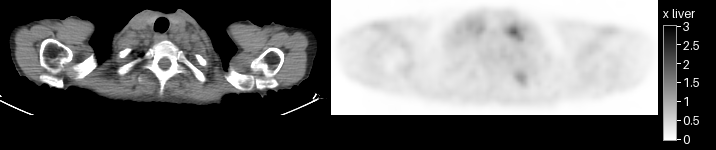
18F-FDG PET/CT, axial slice; CT on the left, PET in inverted gray scale on the right.
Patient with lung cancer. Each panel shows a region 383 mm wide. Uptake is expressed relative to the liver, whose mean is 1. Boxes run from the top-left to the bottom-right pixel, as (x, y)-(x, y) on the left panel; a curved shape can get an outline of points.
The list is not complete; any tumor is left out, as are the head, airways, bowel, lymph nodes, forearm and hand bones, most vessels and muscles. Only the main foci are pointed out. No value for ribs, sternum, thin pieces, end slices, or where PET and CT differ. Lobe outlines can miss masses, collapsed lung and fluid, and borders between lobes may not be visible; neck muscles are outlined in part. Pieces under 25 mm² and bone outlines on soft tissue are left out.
The slice passes through the thoracic inlet.
On this slice:
Left lobe of the thyroid: (168, 16)-(177, 26)
Right lobe of the thyroid: (148, 15)-(159, 25)
Left paraspinal muscles: (166, 76)-(184, 93); about 0.3 x liver
Right paraspinal muscles: (138, 73)-(157, 91); about 0.3 x liver
Left clavicle: (228, 72)-(253, 87)
Right clavicle: (69, 58)-(93, 76)
Left humerus: (252, 47)-(283, 77); about 0.3 x liver
Right humerus: (40, 39)-(71, 74); about 0.3 x liver
Left scapula: (254, 74)-(276, 87)
Right scapula: (41, 67)-(65, 86)
Vertebrae (parts of two levels): (154, 41)-(176, 51) and outline (157, 52) (174, 55) (176, 63) (185, 70) (184, 73) (171, 75) (164, 82) (161, 91) (159, 78) (151, 69) (144, 67) (153, 60)
Right ribs: (120, 49)-(130, 56) and (145, 50)-(152, 58) and (120, 60)-(137, 73)
Left ribs: (179, 53)-(204, 81) and (196, 56)-(206, 64)
A focus of increased uptake lies in the lower neck or upper chest, left of the midline, at (178, 27)-(187, 36); up to 1.9 x liver.